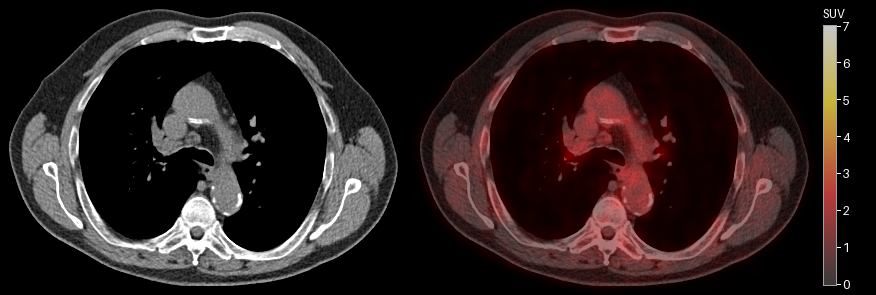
18F-FDG PET/CT, transverse slice; CT on the left, PET fused with CT on the right.
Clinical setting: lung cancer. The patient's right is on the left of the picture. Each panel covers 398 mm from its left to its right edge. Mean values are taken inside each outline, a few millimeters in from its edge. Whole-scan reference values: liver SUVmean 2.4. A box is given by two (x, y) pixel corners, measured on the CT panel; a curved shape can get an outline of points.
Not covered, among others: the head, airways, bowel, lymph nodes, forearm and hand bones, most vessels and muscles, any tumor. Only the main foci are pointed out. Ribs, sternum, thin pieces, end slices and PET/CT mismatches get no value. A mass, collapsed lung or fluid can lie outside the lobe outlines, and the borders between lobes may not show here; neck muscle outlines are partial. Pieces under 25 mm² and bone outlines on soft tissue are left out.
Chest.
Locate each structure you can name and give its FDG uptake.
Anatomy and uptake:
- Left lower lobe: (225, 167)-(316, 250); SUVmean about 0.4, well below the liver
- Right lower lobe: outline (191, 164) (194, 187) (185, 197) (170, 227) (144, 238) (125, 235) (147, 230) (180, 201)
- Left upper lobe: (203, 42)-(325, 187); SUVmean about 0.4, well below the liver
- Right upper lobe: (80, 42)-(207, 233); SUVmean about 0.4, well below the liver
- Aorta: (172, 84)-(216, 121) and (211, 162)-(241, 215); SUVmean about 1.7, below the liver
- Left deep back muscles: (202, 251)-(234, 270); SUVmean about 1.0
- Right deep back muscles: (152, 248)-(190, 266); SUVmean about 0.9
- Left scapula: outline (351, 178) (360, 182) (359, 188) (345, 197) (335, 220) (318, 236) (311, 238) (314, 231) (321, 225) (327, 224) (337, 213) (346, 182)
- Right scapula: outline (49, 162) (54, 163) (57, 168) (59, 197) (66, 210) (80, 221) (81, 227) (75, 224) (58, 200) (56, 183) (43, 169) (44, 164)
- Sternum: (191, 26)-(230, 41)
- Vertebrae (parts of two levels): (182, 197)-(214, 223) and outline (186, 222) (207, 225) (205, 227) (210, 228) (211, 235) (230, 256) (223, 258) (210, 247) (188, 246) (188, 243) (160, 252) (158, 248) (183, 232) and (188, 245)-(204, 260); SUVmean about 1.5
- Right ribs: (78, 76)-(102, 110) and (69, 128)-(77, 164) and outline (78, 180) (102, 226) (115, 239) (126, 244) (147, 244) (167, 232) (178, 219) (181, 229) (153, 250) (109, 243) (92, 226) (81, 206)
- Left ribs: (283, 50)-(294, 61) and (319, 99)-(334, 132) and (323, 153)-(333, 192) and outline (311, 216) (314, 217) (313, 223) (302, 240) (285, 255) (268, 260) (236, 257) (213, 232) (218, 223) (240, 250) (265, 253) (281, 247)